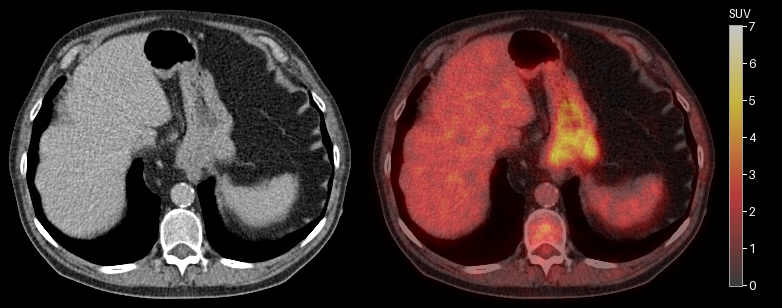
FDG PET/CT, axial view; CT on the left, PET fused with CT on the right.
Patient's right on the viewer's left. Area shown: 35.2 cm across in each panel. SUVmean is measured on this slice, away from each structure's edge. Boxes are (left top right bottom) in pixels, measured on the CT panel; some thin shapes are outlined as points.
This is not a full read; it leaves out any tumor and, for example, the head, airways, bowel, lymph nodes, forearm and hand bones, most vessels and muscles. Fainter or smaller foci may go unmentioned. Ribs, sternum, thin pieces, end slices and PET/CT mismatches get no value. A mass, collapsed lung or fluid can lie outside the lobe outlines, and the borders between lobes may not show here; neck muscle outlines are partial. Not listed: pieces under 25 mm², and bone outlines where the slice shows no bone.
Lower chest and upper abdomen.
Liver, (35 33 171 237), SUVmean 2.3. Left lower lobe outline 209,179 212,181 212,203 220,224 227,234 240,241 273,244 322,217 305,237 279,255 256,261 226,257 207,237 198,187 and (321 121 333 158): SUVmean 0.3, well below the liver. Right lower lobe outline 61,77 62,83 49,97 48,120 35,142 37,158 32,170 32,186 39,199 40,212 66,238 75,241 108,238 129,220 132,212 129,176 133,165 142,162 143,183 159,198 159,212 154,243 136,260 116,264 86,260 55,240 36,217 27,181 27,154 36,114 52,85: SUVmean 0.4, well below the liver. Spleen (221 173 297 226): SUVmean 1.8, below the liver. The stomach is at (143 28 234 163), SUVmean 2.5; in or next to it: peak SUV 5.1 in this picture. Aorta (170 182 194 206): SUVmean 1.4, below the liver. The inferior vena cava is at (133 139 151 149). Left deep back muscles, (187 264 251 286), SUVmean 1.1. Right deep back muscles, (126 265 177 284), SUVmean 1.0. Vertebra, (160 210 202 274), SUVmean 2.4. Right ribs at (30 99 42 118) and (21 153 26 173) and (35 218 55 246) and (100 264 137 272). The left ribs are at (312 91 323 110) and (334 145 339 166) and (303 218 325 244) and (220 259 252 267).